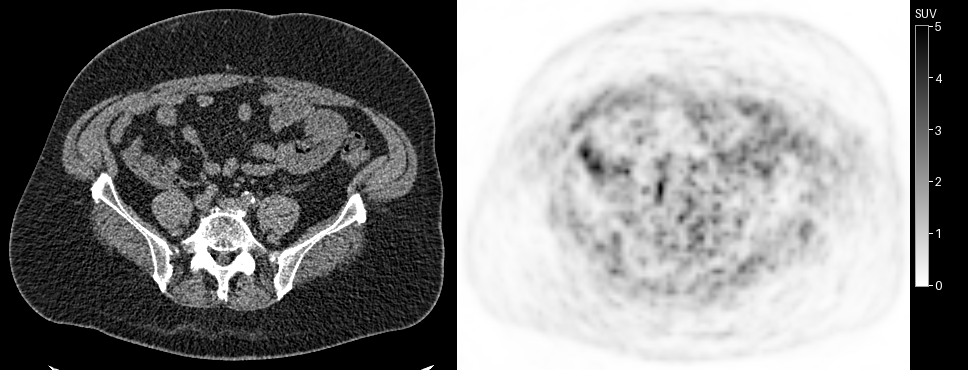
18F-FDG PET/CT, transverse slice; left: CT; right: PET, darker meaning more uptake.
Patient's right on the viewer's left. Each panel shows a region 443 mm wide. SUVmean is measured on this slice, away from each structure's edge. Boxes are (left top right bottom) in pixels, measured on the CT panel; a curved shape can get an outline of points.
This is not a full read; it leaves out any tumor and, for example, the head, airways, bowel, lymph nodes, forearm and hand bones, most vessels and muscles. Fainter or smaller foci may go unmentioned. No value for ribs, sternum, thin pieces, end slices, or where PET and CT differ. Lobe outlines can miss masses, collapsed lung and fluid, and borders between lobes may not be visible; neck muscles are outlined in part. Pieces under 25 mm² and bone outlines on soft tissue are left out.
The slice passes through the pelvis.
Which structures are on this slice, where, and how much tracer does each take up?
[{"structure": "left iliac artery", "location": "(242 191 258 205)"}, {"structure": "right iliac artery", "location": "(205 185 218 196)"}, {"structure": "left iliac vein", "location": "(219 197 248 213)"}, {"structure": "right common iliac vein", "location": "(194 194 208 209)"}, {"structure": "left deep back muscles", "location": "(231 276 270 309)", "uptake": "SUVmean about 1.3"}, {"structure": "right deep back muscles", "location": "(174 266 216 306)", "uptake": "SUVmean about 1.2"}, {"structure": "left gluteus medius", "location": "(297 223 364 281)", "uptake": "SUVmean about 1.1"}, {"structure": "right gluteus medius", "location": "(91 203 150 269)", "uptake": "SUVmean about 1.2"}, {"structure": "left psoas", "location": "(257 196 296 235)", "uptake": "SUVmean about 1.2"}, {"structure": "left iliacus", "location": "(294 237 301 242)"}, {"structure": "right psoas", "location": "(152 191 190 229)", "uptake": "SUVmean about 1.4"}, {"structure": "right iliacus", "location": "(131 210 153 230)"}, {"structure": "left ilium", "location": "outline 354,193 359,194 364,205 364,221 346,225 309,249 299,260 292,287 277,299 274,277 279,272 280,254 332,225", "uptake": "SUVmean about 1.4"}, {"structure": "right ilium", "location": "outline 102,173 110,176 122,207 146,230 164,240 170,250 168,262 172,266 172,275 164,292 152,276 154,262 145,237 102,199 97,202 92,198 92,183", "uptake": "SUVmean about 1.4"}, {"structure": "sacrum", "location": "(269 253 278 261)"}, {"structure": "vertebra", "location": "(183 211 264 298)", "uptake": "SUVmean about 1.7"}]
There is increased uptake outside the named organs at (135 164 142 169) (peak SUV 4.6 in this picture).